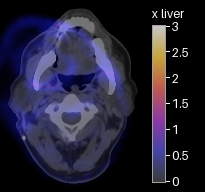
[18F]FDG PET/CT, axial view; fused image.
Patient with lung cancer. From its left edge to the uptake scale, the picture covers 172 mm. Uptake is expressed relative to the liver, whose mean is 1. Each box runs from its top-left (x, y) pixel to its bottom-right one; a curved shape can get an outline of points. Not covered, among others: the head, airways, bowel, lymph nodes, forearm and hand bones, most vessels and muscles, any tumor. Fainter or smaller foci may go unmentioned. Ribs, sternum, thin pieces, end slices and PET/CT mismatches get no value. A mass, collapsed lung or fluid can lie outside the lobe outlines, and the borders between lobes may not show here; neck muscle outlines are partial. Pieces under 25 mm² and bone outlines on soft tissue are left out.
Level of the upper cervical spine.
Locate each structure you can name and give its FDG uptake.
Cervical vertebra: (45, 95) to (97, 141); mean uptake 0.2 times the liver's